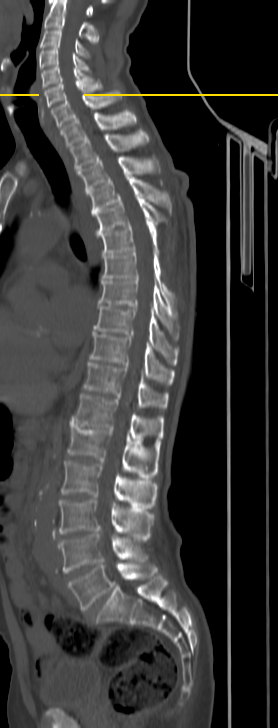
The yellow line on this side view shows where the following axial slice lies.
The slice is at C6.
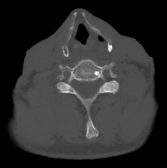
Transverse CT slice, bone window.
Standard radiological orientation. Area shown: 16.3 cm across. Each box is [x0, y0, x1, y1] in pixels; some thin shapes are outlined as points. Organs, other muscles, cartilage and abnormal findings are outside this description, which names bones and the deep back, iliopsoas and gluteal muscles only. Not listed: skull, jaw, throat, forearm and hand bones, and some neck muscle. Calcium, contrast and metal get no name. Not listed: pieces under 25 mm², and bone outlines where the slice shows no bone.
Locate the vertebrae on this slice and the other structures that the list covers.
Anatomy:
C6 vertebra: [59, 60, 116, 81] and [58, 85, 94, 109] and [97, 86, 117, 93] and [57, 75, 64, 79]
Part of C7: [86, 121, 97, 137] and [103, 81, 118, 88] and [57, 82, 68, 87]
Left deep back muscles (part): [96, 107, 115, 131]
Right deep back muscles (part): [55, 106, 78, 132]